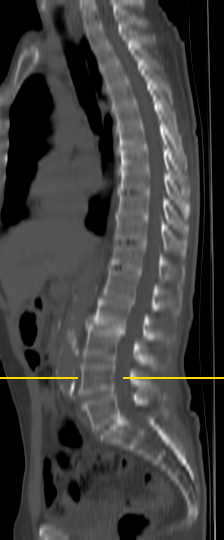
Sagittal CT along the spine; the yellow line, broken over the vertebra, marks the level of the next picture.
The line runs through the body of L4.
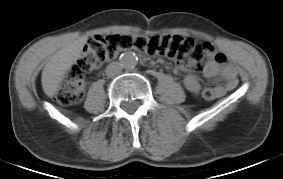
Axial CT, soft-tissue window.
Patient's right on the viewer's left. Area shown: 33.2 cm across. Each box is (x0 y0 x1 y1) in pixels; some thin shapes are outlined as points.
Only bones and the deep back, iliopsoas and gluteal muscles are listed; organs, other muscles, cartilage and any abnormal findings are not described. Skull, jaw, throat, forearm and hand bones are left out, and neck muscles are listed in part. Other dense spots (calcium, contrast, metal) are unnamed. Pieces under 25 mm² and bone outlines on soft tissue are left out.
Labeled structures:
- L4: outline 124,74 142,76 148,82 151,96 156,103 136,120 138,147 133,144 133,131 127,118 111,115 93,120 107,110 110,104 109,87 115,78
- Left iliac bone: outline 245,84 246,90 235,101 193,129 187,129 188,123 194,117 217,106
- Right iliac bone: outline 46,103 68,119 75,127 68,127 52,117 45,107
- Left paraspinal muscles: (141 113 185 157)
- Right paraspinal muscles: (80 124 130 159)
- Left psoas muscle: (156 74 182 103)
- Right psoas muscle: (84 81 105 112)